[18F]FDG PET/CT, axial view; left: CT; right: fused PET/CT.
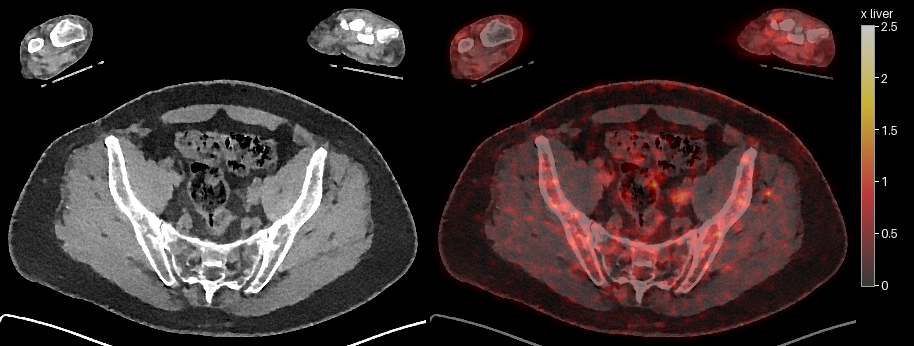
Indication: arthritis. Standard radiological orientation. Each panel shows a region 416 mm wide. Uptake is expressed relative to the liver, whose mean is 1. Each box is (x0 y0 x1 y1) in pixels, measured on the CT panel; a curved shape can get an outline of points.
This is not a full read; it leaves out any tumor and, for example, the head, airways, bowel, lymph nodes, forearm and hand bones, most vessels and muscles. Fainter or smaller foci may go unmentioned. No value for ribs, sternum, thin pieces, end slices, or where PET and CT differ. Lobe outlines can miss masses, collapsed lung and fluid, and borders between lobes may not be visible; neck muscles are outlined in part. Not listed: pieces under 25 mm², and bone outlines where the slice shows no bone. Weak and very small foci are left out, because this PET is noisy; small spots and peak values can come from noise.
Pelvis.
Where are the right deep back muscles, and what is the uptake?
At (180 286 204 305); mean uptake 0.5 times the liver's.
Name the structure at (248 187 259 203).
Left iliac vein.
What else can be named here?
Right iliac artery: (163 158 173 168)
Right ilium: outline 110,135 119,143 132,193 159,220 163,254 171,278 169,283 164,283 153,270 132,223 110,193 106,145; mean uptake 0.6 times the liver's
Left gluteus maximus: outline 357,244 362,247 359,259 316,288 268,311 257,311 252,306 263,293 294,270; mean uptake 0.2 times the liver's
Left iliac artery: (252 178 259 188)
Left iliopsoas: (257 147 314 218); mean uptake 0.2 times the liver's
Left gluteus medius: outline 349,166 358,167 364,179 365,212 361,232 341,245 283,266 289,253 339,200; mean uptake 0.3 times the liver's
Sacrum: (161 225 266 302); mean uptake 0.4 times the liver's
Left ilium: outline 319,148 326,151 321,169 320,202 294,235 288,253 268,282 260,290 253,291 253,283 262,265 267,231 295,204 310,160; mean uptake 0.7 times the liver's
Left deep back muscles: (217 290 239 309); mean uptake 0.2 times the liver's
Right gluteus maximus: outline 63,227 100,244 156,278 164,287 167,305 143,299 72,254 61,238; mean uptake 0.2 times the liver's
Right gluteus medius: outline 81,152 88,156 88,180 94,197 114,222 136,239 140,247 139,257 125,254 102,238 78,234 66,225 69,164 72,156; mean uptake 0.2 times the liver's
Right iliopsoas: (123 143 171 209); mean uptake 0.2 times the liver's
Right gluteus minimus: outline 94,147 104,150 108,189 128,223 120,222 103,205 95,191 89,168; mean uptake 0.2 times the liver's
Right iliac vein: (169 170 181 185)
Left gluteus minimus: outline 328,156 336,156 344,163 338,191 330,209 311,228 303,231 303,224 322,200 325,191 323,167; mean uptake 0.2 times the liver's